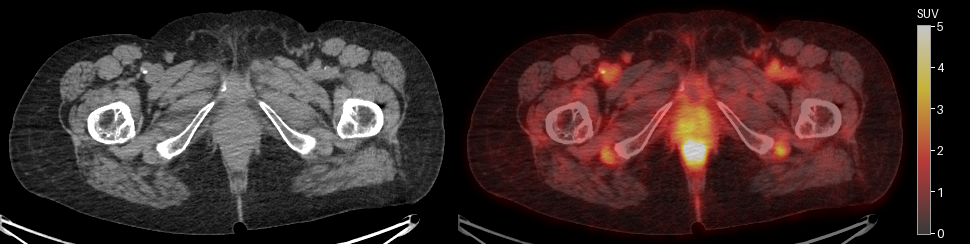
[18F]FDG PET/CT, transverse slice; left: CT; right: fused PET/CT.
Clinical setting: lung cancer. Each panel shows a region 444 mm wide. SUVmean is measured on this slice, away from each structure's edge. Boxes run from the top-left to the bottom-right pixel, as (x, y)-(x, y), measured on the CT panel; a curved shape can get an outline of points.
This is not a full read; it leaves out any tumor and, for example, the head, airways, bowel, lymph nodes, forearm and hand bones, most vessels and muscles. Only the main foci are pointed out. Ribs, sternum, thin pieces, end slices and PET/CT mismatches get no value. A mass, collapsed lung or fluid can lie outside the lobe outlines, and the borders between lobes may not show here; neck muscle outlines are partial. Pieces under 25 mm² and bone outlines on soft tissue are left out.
Pelvis.
Left gluteus maximus (295, 148)-(392, 193): SUVmean about 0.7. The right gluteus maximus is at (82, 153)-(185, 206), SUVmean about 0.7. The left iliopsoas is at (336, 87)-(348, 100). Right iliopsoas at (121, 87)-(137, 107). The left inferior pubic (ischiopubic) ramus and ischium are at outline (254, 98) (270, 107) (289, 128) (312, 137) (315, 140) (312, 149) (302, 154) (290, 147), SUVmean about 0.9. The right inferior pubic (ischiopubic) ramus and ischium are at outline (212, 102) (183, 150) (170, 158) (163, 157) (157, 145) (181, 133) (198, 112), SUVmean about 1.0. Right inferior pubic (ischiopubic) ramus at (221, 82)-(226, 91). The left femur is at (337, 98)-(383, 137), SUVmean about 0.9. Right femur (87, 102)-(134, 143): SUVmean about 0.9.
Further areas of uptake in the abdomen or pelvis: (226, 140)-(246, 159); peak over SUV 5, where the scale ends.